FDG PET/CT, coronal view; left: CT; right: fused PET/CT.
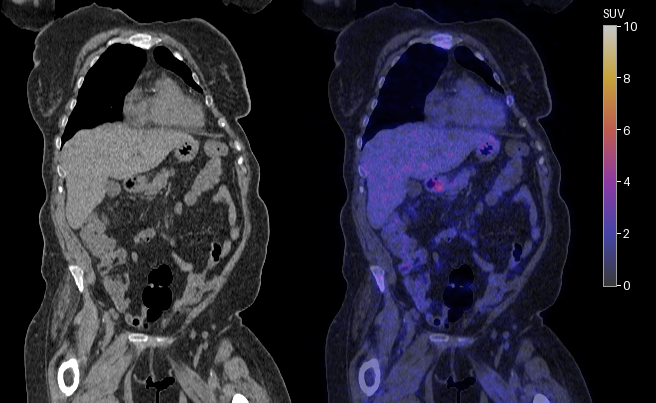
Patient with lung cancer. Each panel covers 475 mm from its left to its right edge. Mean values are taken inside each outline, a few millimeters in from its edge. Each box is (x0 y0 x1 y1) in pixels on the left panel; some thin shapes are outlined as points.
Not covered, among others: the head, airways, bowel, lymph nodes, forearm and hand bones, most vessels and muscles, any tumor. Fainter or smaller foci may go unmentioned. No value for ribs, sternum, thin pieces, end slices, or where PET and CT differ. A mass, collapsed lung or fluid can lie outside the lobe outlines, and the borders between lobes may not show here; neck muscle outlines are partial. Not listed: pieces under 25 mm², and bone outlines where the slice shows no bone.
The plane lies in the front part of the trunk.
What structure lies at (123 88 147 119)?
Right atrium, SUVmean 1.2.
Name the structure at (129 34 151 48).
Sternum.
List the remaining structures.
Left pubic bone near the pubic tubercle: (157 337 164 340)
Left ribs: (192 73 198 83) and (206 96 211 106)
Right lower lobe: (62 127 81 143)
Left upper lobe: outline 157,47 167,49 174,58 187,66 192,80 199,86 201,91 194,89 170,68 160,65 154,55; SUVmean 0.3
Stomach: (174 141 198 160) and (137 176 146 188); SUVmean 2.0; in or next to it: peak SUV 5.3 in this picture
Left femur: (232 394 247 402); SUVmean 1.1
Right ilium: (68 264 83 291); SUVmean 2.0
Right ribs: (91 56 97 65) and (77 79 83 87) and (70 99 75 108) and (62 118 67 125) and (56 139 60 147) and (57 165 64 173) and (59 186 61 190)
Right gluteus medius: (61 291 64 299) and (58 304 61 310)
Right iliopsoas: (77 291 100 355); SUVmean 1.0
Liver: (61 124 192 228); SUVmean 2.0
Right middle lobe: (65 88 130 126); SUVmean 0.4
Right external iliac or femoral artery: (103 311 108 320)
Pancreas: (145 167 175 194); SUVmean 1.9
Right external iliac or femoral vein: (106 319 114 338)
Myocardium: (193 103 201 113)
Right ventricle: (139 77 203 128); SUVmean 1.4
Right upper lobe: (79 43 144 93); SUVmean 0.4
Gallbladder: (106 180 119 196); SUVmean 1.0
Right gluteus minimus: (70 294 75 306) and (70 281 73 291)
Right femur: (57 358 78 395); SUVmean 1.4
Right pubic bone near the pubic tubercle: (127 334 146 342); SUVmean 1.2